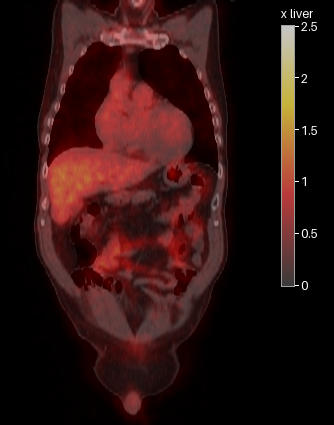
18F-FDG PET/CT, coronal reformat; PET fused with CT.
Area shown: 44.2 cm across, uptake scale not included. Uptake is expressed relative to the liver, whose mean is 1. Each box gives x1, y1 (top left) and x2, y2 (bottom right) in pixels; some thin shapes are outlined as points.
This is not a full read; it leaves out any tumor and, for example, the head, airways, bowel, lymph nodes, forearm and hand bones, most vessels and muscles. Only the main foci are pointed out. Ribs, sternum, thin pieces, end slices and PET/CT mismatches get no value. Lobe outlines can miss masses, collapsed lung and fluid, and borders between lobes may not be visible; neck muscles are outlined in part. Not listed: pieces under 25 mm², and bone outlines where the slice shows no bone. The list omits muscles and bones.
The plane lies in the front part of the trunk.
Gallbladder: x1=70 y1=200 x2=83 y2=215. Liver x1=48 y1=147 x2=160 y2=224: here 0.9 times the whole liver's mean. Left lower lobe at x1=211 y1=162 x2=217 y2=168. Right lower lobe: x1=48 y1=153 x2=55 y2=165. Right middle lobe, x1=49 y1=97 x2=102 y2=152, mean uptake 0.3 times the liver's. Left upper lobe x1=139 y1=47 x2=217 y2=161: mean uptake 0.2 times the liver's. The right upper lobe is at x1=63 y1=44 x2=120 y2=99, mean uptake 0.3 times the liver's. Pancreas: x1=131 y1=191 x2=155 y2=202. Stomach, x1=162 y1=162 x2=190 y2=186 and x1=106 y1=191 x2=131 y2=205, mean uptake 0.5 times the liver's. Myocardium outline 151,103 170,103 171,106 178,106 188,116 193,143 189,152 183,155 182,158 161,161 160,158 152,158 151,155 147,155 144,152 138,130 138,119 144,109 150,106: mean uptake 0.5 times the liver's. Right atrium, x1=94 y1=97 x2=130 y2=152, mean uptake 0.7 times the liver's. Left ventricle, x1=149 y1=112 x2=186 y2=155, mean uptake 0.6 times the liver's. The right ventricle is at x1=126 y1=119 x2=142 y2=149, mean uptake 0.7 times the liver's. Aorta, x1=110 y1=72 x2=136 y2=111, mean uptake 0.8 times the liver's. Main pulmonary artery, x1=133 y1=84 x2=151 y2=108, mean uptake 0.7 times the liver's.